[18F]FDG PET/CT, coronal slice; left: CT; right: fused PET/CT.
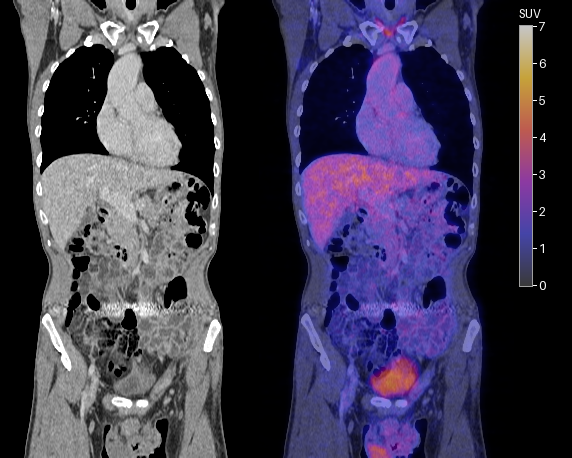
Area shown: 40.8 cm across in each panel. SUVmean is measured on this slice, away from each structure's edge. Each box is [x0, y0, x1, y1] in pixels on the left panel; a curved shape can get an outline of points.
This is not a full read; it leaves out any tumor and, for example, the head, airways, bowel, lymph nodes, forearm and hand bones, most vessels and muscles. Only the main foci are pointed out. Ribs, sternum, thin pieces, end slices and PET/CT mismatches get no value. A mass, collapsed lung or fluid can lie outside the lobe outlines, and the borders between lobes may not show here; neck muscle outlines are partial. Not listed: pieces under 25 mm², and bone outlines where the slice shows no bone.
The plane lies in the middle of the trunk.
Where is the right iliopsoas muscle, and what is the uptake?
At [63, 338, 86, 403]; mean SUV 0.9.
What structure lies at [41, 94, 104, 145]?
Middle lobe of the right lung, mean SUV 0.5, well below the liver.
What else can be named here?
Right pubic bone near the pubic tubercle: [111, 396, 130, 406]; mean SUV 1.4
Aorta: [108, 54, 140, 119]; mean SUV 2.0, below the liver
Right ribs: [84, 38, 88, 46] and [66, 49, 74, 57] and [51, 62, 58, 72] and [43, 81, 48, 91] and [38, 107, 42, 115] and [35, 126, 40, 136] and [37, 152, 41, 166] and [37, 182, 41, 194] and [40, 210, 46, 222] and [48, 240, 49, 245]
Right external iliac or femoral artery: [88, 364, 93, 376]
Upper lobe of the right lung: [45, 45, 112, 97]; mean SUV 0.5, well below the liver
Right atrium: [95, 98, 131, 153]; mean SUV 1.9, below the liver
Left iliopsoas muscle: [187, 338, 203, 389]; mean SUV 0.8
Lower lobe of the right lung: [41, 137, 107, 172]; mean SUV 0.4, well below the liver
Portal or splenic vein: [99, 188, 138, 219]; mean SUV 2.2, below the liver
Heart muscle: outline 144,113 161,116 175,128 182,147 178,159 173,164 165,164 164,166 151,164 135,155 132,126 136,131 140,147 148,158 168,161 176,153 176,141 171,131 162,123 149,123 146,121; mean SUV 1.6, below the liver
Right external iliac or femoral vein: [87, 375, 97, 404]; mean SUV 1.4, below the liver
Left ribs: [169, 41, 171, 44] and [182, 54, 187, 63] and [197, 71, 203, 80] and [205, 88, 211, 100] and [211, 114, 215, 125] and [214, 137, 219, 149] and [213, 163, 218, 175] and [212, 195, 215, 207] and [210, 223, 214, 228]
Sternum: [138, 36, 141, 42]
Right lobe of the thyroid: [124, 8, 129, 20]
Right femoral artery: [81, 385, 87, 404]
Stomach with its contents: [153, 175, 187, 211]; mean SUV 1.9, below the liver
Left ventricle: [133, 114, 175, 160]; mean SUV 1.9, below the liver
Right ventricle: [125, 146, 132, 155]
Liver: [42, 154, 178, 249]; mean SUV 2.9
Pancreas: [106, 208, 130, 236] and [135, 195, 154, 217]; mean SUV 2.0, below the liver
Pulmonary artery: [134, 83, 154, 112]; mean SUV 2.1, below the liver
Gallbladder: [76, 210, 95, 230]; mean SUV 1.4, below the liver
Left lobe of the thyroid: [130, 11, 132, 20]
Left clavicle: [138, 21, 157, 44]; mean SUV 1.4
Right gluteus minimus: [46, 340, 50, 348] and [50, 355, 52, 358]
Right clavicle: [101, 21, 123, 44]; mean SUV 1.2
Lower lobe of the left lung: [172, 148, 213, 190]; mean SUV 0.3, well below the liver
Left pubic bone near the pubic tubercle: [137, 400, 146, 406]
Right iliac bone: outline 45,313 48,313 58,334 63,352 69,360 69,369 62,363 61,351 54,346 48,330 43,326 42,319; mean SUV 1.0
Left iliac bone: [204, 319, 219, 350]; mean SUV 1.1
Upper lobe of the left lung: [141, 47, 214, 159]; mean SUV 0.5, well below the liver
Further areas of uptake in the abdomen or pelvis: [125, 372, 140, 389] and [146, 379, 150, 382]; highest among them: SUV up to 4.8 here.